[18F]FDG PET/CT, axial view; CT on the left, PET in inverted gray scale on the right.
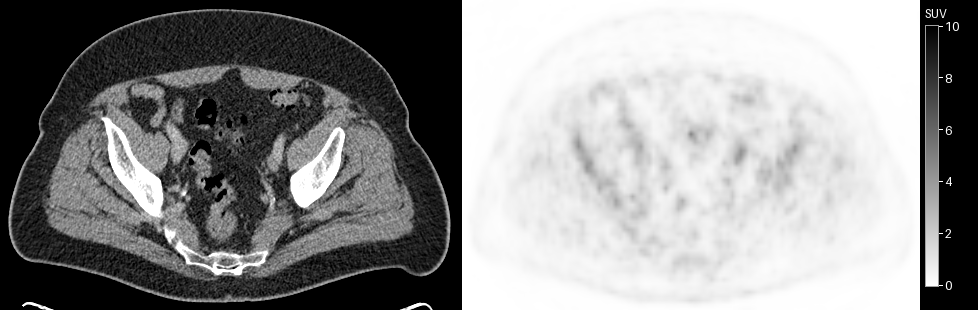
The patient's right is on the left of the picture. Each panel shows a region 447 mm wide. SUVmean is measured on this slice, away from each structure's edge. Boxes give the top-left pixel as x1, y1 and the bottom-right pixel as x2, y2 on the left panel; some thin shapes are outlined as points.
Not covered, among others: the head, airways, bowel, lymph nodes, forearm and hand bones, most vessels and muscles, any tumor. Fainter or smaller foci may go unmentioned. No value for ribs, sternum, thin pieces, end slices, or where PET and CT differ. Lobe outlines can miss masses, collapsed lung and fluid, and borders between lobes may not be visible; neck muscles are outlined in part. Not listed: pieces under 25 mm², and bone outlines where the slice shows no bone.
Pelvis.
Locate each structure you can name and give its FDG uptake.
Anatomy and uptake:
Left external iliac artery: x1=273 y1=134 x2=284 y2=159
Right external iliac artery: x1=165 y1=121 x2=181 y2=160
Left external iliac vein: x1=267 y1=152 x2=280 y2=171
Right external iliac vein: x1=179 y1=138 x2=186 y2=156
Left gluteus maximus: outline 401,208 407,209 409,225 397,236 338,245 311,254 284,270 268,270 267,261 276,252 314,229 358,215 381,214; SUVmean about 0.6
Right gluteus maximus: outline 51,206 104,218 156,241 175,252 183,267 171,270 138,254 60,230 48,214; SUVmean about 0.8
Left gluteus medius: x1=314 y1=134 x2=403 y2=219; SUVmean about 1.1
Right gluteus medius: x1=51 y1=132 x2=135 y2=219; SUVmean about 0.8
Left gluteus minimus: outline 354,131 367,135 361,146 357,173 337,193 327,197 344,167 348,135; SUVmean about 1.1
Right gluteus minimus: outline 93,124 103,132 107,162 132,200 119,196 93,167 87,134 87,129; SUVmean about 0.9
Left iliopsoas: x1=287 y1=109 x2=344 y2=167; SUVmean about 1.1
Right iliopsoas: x1=110 y1=111 x2=167 y2=170; SUVmean about 1.1
Left ilium: x1=291 y1=128 x2=344 y2=207; SUVmean about 2.2
Right ilium: x1=102 y1=118 x2=161 y2=216 and x1=165 y1=228 x2=172 y2=237; SUVmean about 2.5
Sacrum: x1=176 y1=241 x2=267 y2=274; SUVmean about 1.4